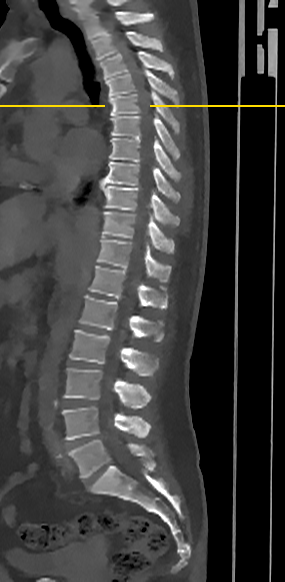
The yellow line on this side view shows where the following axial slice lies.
Level: T5.
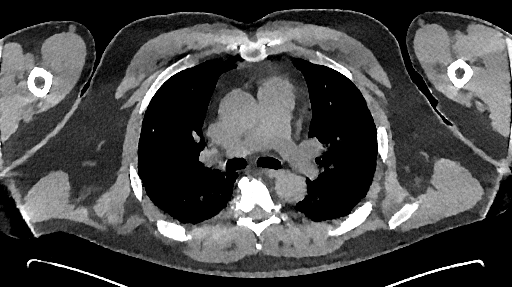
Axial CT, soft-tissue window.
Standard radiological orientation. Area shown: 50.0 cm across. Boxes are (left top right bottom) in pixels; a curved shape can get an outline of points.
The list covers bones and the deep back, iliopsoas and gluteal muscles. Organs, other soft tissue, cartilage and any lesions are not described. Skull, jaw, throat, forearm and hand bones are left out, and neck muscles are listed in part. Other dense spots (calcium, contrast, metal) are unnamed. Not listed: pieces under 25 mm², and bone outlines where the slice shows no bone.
On this slice:
- T5 vertebra: (236 181 275 212) and (238 217 278 236)
- Left 3rd rib: (324 59 350 76)
- Left 4th rib: (377 125 387 159)
- Left 5th rib: outline 369,200 371,202 370,212 359,224 345,232 332,233 342,228 349,217
- Right 3rd rib: outline 188,54 182,64 190,67 181,68 164,79 141,107 147,91 164,69
- Right 4th rib: (129 163 140 198)
- Right 5th rib: (155 219 199 239)
- Sternum: (240 40 266 60)
- Left humerus: (448 58 473 86)
- Right humerus: (26 67 51 95)
- Left scapula: (390 205 415 226)
- Left deep back muscles: (263 225 305 249)
- Right deep back muscles: (206 226 254 253)